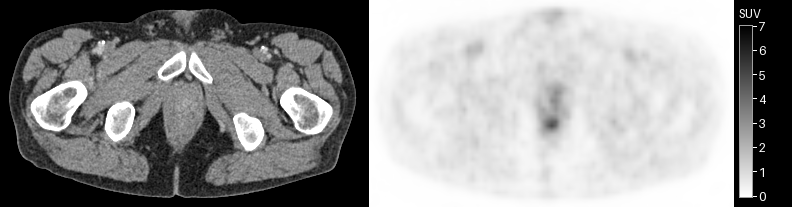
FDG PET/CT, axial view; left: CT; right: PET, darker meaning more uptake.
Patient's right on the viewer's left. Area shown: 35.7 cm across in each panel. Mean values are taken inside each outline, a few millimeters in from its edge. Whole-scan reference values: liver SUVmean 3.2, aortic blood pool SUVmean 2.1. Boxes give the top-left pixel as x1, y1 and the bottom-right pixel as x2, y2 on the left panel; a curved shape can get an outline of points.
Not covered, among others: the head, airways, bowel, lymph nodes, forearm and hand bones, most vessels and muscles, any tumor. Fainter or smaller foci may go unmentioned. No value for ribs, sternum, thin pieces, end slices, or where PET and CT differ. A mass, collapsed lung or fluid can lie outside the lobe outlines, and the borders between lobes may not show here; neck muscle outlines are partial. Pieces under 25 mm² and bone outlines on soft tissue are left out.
Pelvic level.
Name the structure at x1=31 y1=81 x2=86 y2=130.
Right femur, mean SUV 0.5.
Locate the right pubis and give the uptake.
At x1=159 y1=52 x2=185 y2=80; mean SUV 1.2.
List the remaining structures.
Left iliopsoas muscle: x1=279 y1=65 x2=298 y2=86; mean SUV 0.8
Right iliopsoas muscle: x1=68 y1=55 x2=90 y2=78; mean SUV 0.9
Left gluteus maximus: x1=209 y1=141 x2=318 y2=183; mean SUV 0.7
Right ischium: x1=105 y1=101 x2=134 y2=140; mean SUV 0.9
Right gluteus maximus: x1=40 y1=135 x2=147 y2=180; mean SUV 0.7
Left ischium: x1=232 y1=113 x2=264 y2=149; mean SUV 1.1
Left femur: x1=280 y1=87 x2=332 y2=133; mean SUV 0.6
Left body of the pubic bone: x1=189 y1=53 x2=211 y2=84; mean SUV 1.2